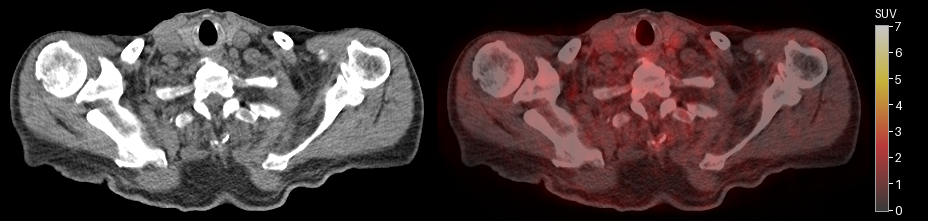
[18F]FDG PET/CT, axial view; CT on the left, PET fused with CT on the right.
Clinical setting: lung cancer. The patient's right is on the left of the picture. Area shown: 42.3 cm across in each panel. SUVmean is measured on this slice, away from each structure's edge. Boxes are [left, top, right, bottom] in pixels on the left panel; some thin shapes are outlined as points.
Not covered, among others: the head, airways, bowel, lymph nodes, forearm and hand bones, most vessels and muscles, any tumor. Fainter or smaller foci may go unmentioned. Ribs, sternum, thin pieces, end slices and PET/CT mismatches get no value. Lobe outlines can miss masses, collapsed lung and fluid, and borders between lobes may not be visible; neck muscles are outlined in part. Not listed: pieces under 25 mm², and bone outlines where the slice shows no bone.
The slice passes through the thoracic inlet.
Left thyroid lobe: [226, 27, 234, 44]. Right thyroid lobe at [181, 28, 193, 49]. Left deep back muscles, [224, 119, 254, 152], SUVmean about 1.2. Right deep back muscles, [183, 118, 213, 152], SUVmean about 1.2. Left clavicle: [273, 32, 292, 49]. Right clavicle, [121, 38, 143, 64], SUVmean about 0.6. Left humerus, [341, 40, 389, 92], SUVmean about 0.5. Right humerus [36, 41, 86, 97]: SUVmean about 0.8. Left scapula, outline 339,75 364,93 361,101 344,106 318,135 321,137 309,143 283,168 266,167 264,163 270,153 286,154 315,131 324,111 323,92, SUVmean about 0.7. Right scapula, outline 100,58 107,59 118,69 121,93 116,104 131,112 137,124 142,124 140,140 150,149 162,151 163,164 155,160 130,168 119,164 121,158 115,143 86,118 91,109 101,104 98,101 75,101 88,80 101,74, SUVmean about 1.1. Vertebrae (parts of three levels) [197, 60, 226, 78] and [194, 78, 233, 118] and [227, 99, 256, 123] and [224, 102, 234, 115] and [177, 113, 191, 126]: SUVmean about 1.5. Right rib at [157, 88, 181, 98]. Left ribs at [236, 77, 276, 87] and [250, 104, 279, 117].